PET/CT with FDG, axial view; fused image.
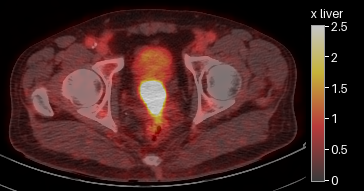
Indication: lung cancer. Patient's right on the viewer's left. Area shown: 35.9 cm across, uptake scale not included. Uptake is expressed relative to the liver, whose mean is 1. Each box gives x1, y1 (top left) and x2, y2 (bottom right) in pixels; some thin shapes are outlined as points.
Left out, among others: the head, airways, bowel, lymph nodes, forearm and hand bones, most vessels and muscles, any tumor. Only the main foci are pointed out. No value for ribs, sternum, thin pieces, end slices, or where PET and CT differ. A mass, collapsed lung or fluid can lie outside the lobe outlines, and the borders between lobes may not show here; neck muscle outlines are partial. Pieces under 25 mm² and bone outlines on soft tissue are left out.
The slice passes through the pelvis.
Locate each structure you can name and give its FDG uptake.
Urinary bladder: x1=153 y1=80 x2=165 y2=83. The left external iliac or femoral artery is at x1=206 y1=33 x2=215 y2=43. Right femoral artery at x1=86 y1=38 x2=96 y2=48. The left external iliac or femoral vein is at x1=196 y1=39 x2=206 y2=51. Right femoral vein: x1=96 y1=43 x2=107 y2=55. The left gluteus maximus is at x1=174 y1=108 x2=271 y2=167, mean uptake 0.3 times the liver's. Right gluteus maximus, x1=33 y1=121 x2=131 y2=168, mean uptake 0.3 times the liver's. Left gluteus medius: x1=258 y1=56 x2=282 y2=105. Right gluteus medius at x1=24 y1=75 x2=34 y2=94. Left gluteus minimus, x1=244 y1=53 x2=261 y2=99, mean uptake 0.3 times the liver's. Left iliopsoas x1=208 y1=34 x2=242 y2=58: mean uptake 0.3 times the liver's. The right iliopsoas is at x1=65 y1=44 x2=91 y2=61, mean uptake 0.3 times the liver's. Left hip bone around the acetabulum, x1=185 y1=56 x2=233 y2=124, mean uptake 0.4 times the liver's. The right hip bone around the acetabulum is at outline 119,58 123,60 122,67 111,79 109,94 110,116 115,126 113,130 82,115 78,110 101,99 105,92 102,78 92,67 98,62, mean uptake 0.6 times the liver's. Coccyx or lowest sacrum at x1=143 y1=156 x2=160 y2=164. Left femur, x1=206 y1=63 x2=240 y2=99, mean uptake 0.1 times the liver's. Right femur x1=61 y1=68 x2=101 y2=108 and x1=32 y1=88 x2=52 y2=115: mean uptake 0.3 times the liver's.
On PET there is increased uptake at x1=140 y1=81 x2=165 y2=115, in or next to the urinary bladder (peak above 2.5 times the liver's mean, the top of the scale).